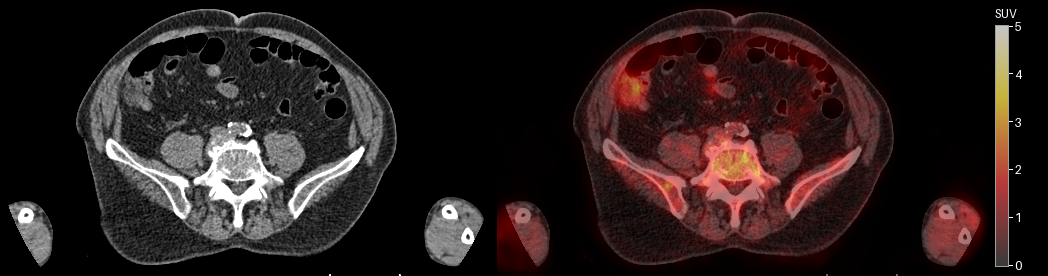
FDG PET/CT, transverse slice; left: CT; right: fused PET/CT.
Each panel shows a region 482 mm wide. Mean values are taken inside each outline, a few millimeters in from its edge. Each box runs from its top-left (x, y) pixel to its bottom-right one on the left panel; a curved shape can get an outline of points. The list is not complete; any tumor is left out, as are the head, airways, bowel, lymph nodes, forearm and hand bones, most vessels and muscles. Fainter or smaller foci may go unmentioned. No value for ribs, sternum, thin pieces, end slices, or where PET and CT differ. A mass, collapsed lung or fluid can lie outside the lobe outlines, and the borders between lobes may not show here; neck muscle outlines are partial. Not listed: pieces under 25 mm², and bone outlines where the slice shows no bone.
Level of the iliac crests.
Left common iliac artery at (239, 124) to (252, 135). Right common iliac artery: (228, 122) to (240, 134). Left deep back muscles (245, 204) to (286, 237): SUVmean 0.7. Right deep back muscles, (191, 198) to (232, 237), SUVmean 0.7. Left gluteus medius: (311, 182) to (341, 203). Right gluteus medius, outline (116, 164) (127, 165) (155, 182) (166, 195) (167, 208) (154, 203) (128, 181) (117, 171), SUVmean 0.8. Left psoas, (265, 133) to (301, 171), SUVmean 0.8. Right psoas, (162, 133) to (203, 169), SUVmean 1.0. Right iliacus: outline (131, 152) (144, 158) (163, 162) (172, 171) (160, 171) (155, 167) (145, 166) (137, 161) (131, 155). The left ilium is at outline (361, 147) (363, 154) (357, 163) (317, 187) (294, 218) (288, 202) (297, 185) (335, 167), SUVmean 1.5. Right ilium, outline (110, 138) (139, 164) (184, 179) (184, 197) (190, 204) (186, 218) (174, 212) (170, 198) (155, 180) (107, 154) (105, 142), SUVmean 1.5. Vertebra outline (251, 141) (258, 148) (264, 169) (280, 178) (281, 183) (268, 186) (257, 183) (255, 178) (238, 181) (219, 178) (218, 181) (233, 195) (243, 195) (253, 185) (261, 195) (261, 198) (253, 198) (243, 205) (241, 224) (234, 226) (233, 205) (224, 198) (213, 198) (219, 185) (194, 183) (194, 179) (210, 169) (213, 163) (211, 152) (232, 142) (246, 145): SUVmean 2.3.